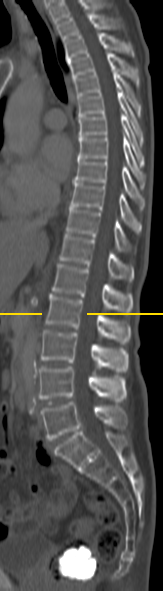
Sagittal CT along the spine; the yellow line, broken over the vertebra, marks the level of the next picture.
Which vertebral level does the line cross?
Level: L2.
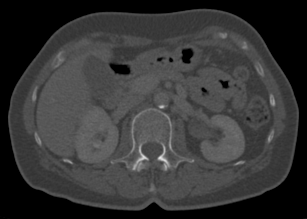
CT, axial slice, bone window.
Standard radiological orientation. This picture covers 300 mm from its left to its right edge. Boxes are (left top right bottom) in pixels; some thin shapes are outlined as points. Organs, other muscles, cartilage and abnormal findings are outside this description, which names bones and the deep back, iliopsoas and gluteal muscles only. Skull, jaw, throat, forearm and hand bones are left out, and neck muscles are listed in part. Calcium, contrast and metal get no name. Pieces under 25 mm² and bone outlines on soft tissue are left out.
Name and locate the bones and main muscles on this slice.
Structures:
Part of L1: (137 162 146 170) and (162 163 166 170)
L2 vertebra: outline 147,108 159,109 169,117 172,126 170,147 177,156 192,162 180,161 170,169 166,162 157,159 163,152 158,141 142,143 139,148 149,159 137,162 135,169 128,169 124,161 111,162 130,153 133,148 131,123 140,111
Left 9th rib: (254 62 263 75)
Left 10th rib: (270 94 273 104)
Left 11th rib: (268 129 273 141)
Left 12th rib: (234 160 244 164)
Right 9th rib: (53 53 62 65)
Right 10th rib: (33 86 36 99)
Right 11th rib: (34 133 41 144)
Left deep back muscles: (160 163 227 196)
Right deep back muscles: (77 166 147 196)
Left psoas: (176 120 186 150)
Right psoas: (120 128 127 150)